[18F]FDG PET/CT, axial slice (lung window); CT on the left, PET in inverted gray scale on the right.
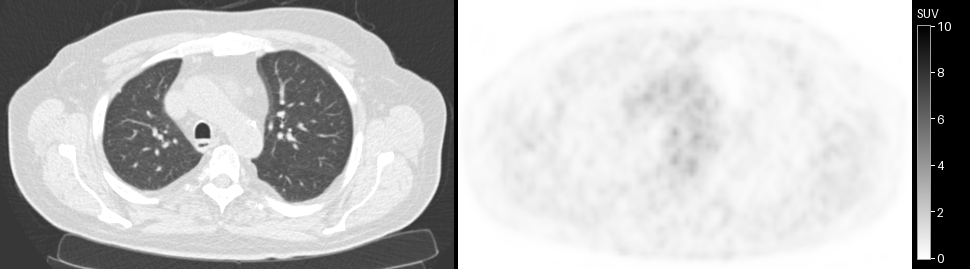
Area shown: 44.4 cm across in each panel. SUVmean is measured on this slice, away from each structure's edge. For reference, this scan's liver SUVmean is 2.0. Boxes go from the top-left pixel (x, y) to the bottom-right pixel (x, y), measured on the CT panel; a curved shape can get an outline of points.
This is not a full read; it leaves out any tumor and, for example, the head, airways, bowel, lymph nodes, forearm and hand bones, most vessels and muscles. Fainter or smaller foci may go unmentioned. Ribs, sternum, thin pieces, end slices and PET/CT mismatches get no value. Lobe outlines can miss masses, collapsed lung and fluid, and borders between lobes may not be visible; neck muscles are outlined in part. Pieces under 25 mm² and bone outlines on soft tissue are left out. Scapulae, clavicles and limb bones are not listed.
Chest.
Lower lobe of the left lung (252, 159) to (336, 201): mean SUV 0.4, well below the liver. The upper lobe of the left lung is at (254, 50) to (353, 175), mean SUV 0.4, well below the liver. Upper lobe of the right lung (103, 58) to (202, 189): mean SUV 0.5, well below the liver. Aorta (187, 78) to (262, 157): mean SUV 1.6, below the liver. Left paraspinal muscles, (227, 199) to (265, 228), mean SUV 0.6. Right paraspinal muscles (177, 196) to (217, 225): mean SUV 0.8. Sternum: (210, 33) to (251, 54). Vertebra (210, 146) to (238, 182) and (202, 184) to (243, 209): mean SUV 1.6. The right ribs are at (143, 49) to (177, 66) and (93, 98) to (106, 138) and outline (106, 175) (144, 198) (157, 199) (157, 201) (143, 203) (123, 197) (110, 185). Left ribs at (331, 69) to (356, 103) and outline (360, 133) (360, 151) (356, 168) (350, 180) (343, 186) (347, 167) (351, 161) (354, 142) and outline (261, 195) (290, 207) (319, 206) (319, 208) (303, 214) (287, 215) (274, 206) (272, 208) (264, 204) (260, 207) (264, 202).